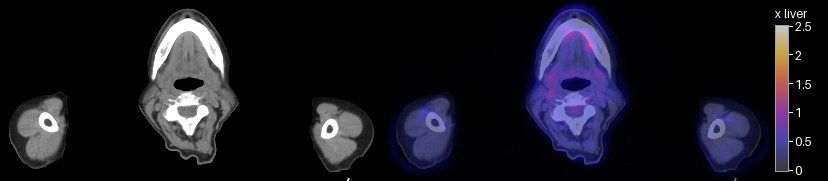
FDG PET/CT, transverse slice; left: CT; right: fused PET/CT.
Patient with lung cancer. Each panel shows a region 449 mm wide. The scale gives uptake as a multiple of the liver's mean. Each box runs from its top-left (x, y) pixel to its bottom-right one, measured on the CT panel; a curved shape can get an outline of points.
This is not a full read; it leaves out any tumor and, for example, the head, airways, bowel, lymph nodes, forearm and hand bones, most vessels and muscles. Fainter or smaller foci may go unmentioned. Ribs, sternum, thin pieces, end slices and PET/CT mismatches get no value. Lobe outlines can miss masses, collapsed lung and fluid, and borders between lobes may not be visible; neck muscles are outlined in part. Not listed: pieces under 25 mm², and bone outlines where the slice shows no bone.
Level of the upper cervical spine.
The left humerus is at (321, 119) to (338, 138), mean uptake 0.3 times the liver's. Right humerus (39, 113) to (57, 131): mean uptake 0.3 times the liver's. Cervical vertebrae (parts of two levels) at outline (184, 93) (198, 97) (197, 104) (178, 105) (176, 107) (177, 114) (170, 120) (167, 119) (166, 112) (175, 103) (169, 100) (174, 100) and (198, 105) to (207, 113) and (172, 113) to (205, 134).